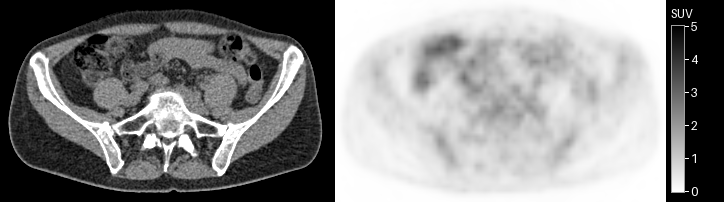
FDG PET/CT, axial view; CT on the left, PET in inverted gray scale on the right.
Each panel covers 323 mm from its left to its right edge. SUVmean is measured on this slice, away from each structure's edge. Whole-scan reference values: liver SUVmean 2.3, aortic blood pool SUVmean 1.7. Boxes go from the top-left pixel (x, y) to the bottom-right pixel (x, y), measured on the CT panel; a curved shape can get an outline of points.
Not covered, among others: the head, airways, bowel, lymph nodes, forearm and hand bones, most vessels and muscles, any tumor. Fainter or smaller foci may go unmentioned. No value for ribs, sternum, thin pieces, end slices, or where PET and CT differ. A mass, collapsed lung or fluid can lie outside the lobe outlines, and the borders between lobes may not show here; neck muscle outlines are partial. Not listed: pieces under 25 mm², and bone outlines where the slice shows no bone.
Pelvic level.
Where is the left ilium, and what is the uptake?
Outline (289, 45) (299, 48) (303, 58) (291, 83) (279, 100) (238, 136) (225, 172) (218, 175) (212, 166) (213, 156) (227, 128) (230, 124) (248, 121) (267, 103) (280, 80) (284, 51); SUVmean about 1.2.
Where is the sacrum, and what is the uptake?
Outline (164, 91) (180, 96) (192, 115) (225, 125) (223, 135) (198, 137) (192, 124) (191, 129) (183, 131) (191, 142) (190, 152) (178, 146) (178, 135) (167, 137) (159, 134) (161, 131) (154, 121) (147, 123) (138, 135) (135, 132) (112, 132) (113, 124) (137, 115) (150, 103) (153, 95) and (144, 135) to (160, 147) and (164, 144) to (172, 154); SUVmean about 1.5.
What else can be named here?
Left iliopsoas: outline (278, 68) (279, 78) (268, 100) (243, 120) (229, 120) (204, 100) (207, 81) (213, 76) (225, 75) (231, 78) (235, 88) (230, 111) (255, 104) (266, 94); SUVmean about 0.6
Right ilium: outline (36, 51) (48, 58) (49, 78) (61, 100) (87, 121) (109, 125) (112, 140) (123, 161) (115, 174) (110, 171) (106, 153) (92, 131) (42, 94) (30, 64); SUVmean about 1.3
Right iliac artery: (132, 81) to (146, 89)
Left gluteus medius: outline (298, 76) (303, 81) (302, 98) (291, 120) (265, 146) (245, 157) (235, 158) (239, 141) (286, 95); SUVmean about 0.5
Right iliac vein: (127, 90) to (142, 104)
Left deep back muscles: (172, 155) to (209, 178); SUVmean about 0.8
Right deep back muscles: (126, 150) to (162, 178); SUVmean about 0.7
Left iliac vein: (176, 85) to (208, 114); SUVmean about 1.7, below the liver
Right gluteus medius: outline (33, 91) (94, 136) (102, 148) (102, 155) (96, 155) (50, 127) (30, 100); SUVmean about 0.6
Right iliopsoas: (66, 79) to (128, 121); SUVmean about 0.7
Left iliac artery: (197, 82) to (209, 92)